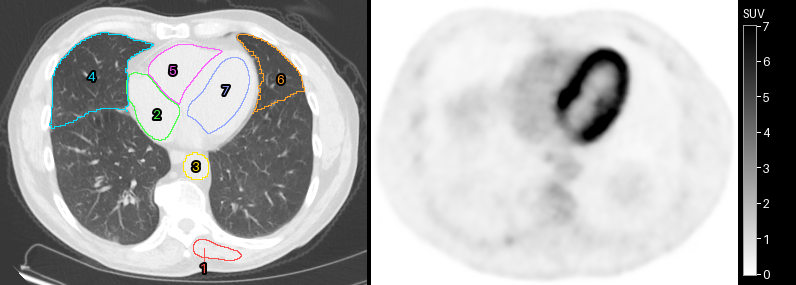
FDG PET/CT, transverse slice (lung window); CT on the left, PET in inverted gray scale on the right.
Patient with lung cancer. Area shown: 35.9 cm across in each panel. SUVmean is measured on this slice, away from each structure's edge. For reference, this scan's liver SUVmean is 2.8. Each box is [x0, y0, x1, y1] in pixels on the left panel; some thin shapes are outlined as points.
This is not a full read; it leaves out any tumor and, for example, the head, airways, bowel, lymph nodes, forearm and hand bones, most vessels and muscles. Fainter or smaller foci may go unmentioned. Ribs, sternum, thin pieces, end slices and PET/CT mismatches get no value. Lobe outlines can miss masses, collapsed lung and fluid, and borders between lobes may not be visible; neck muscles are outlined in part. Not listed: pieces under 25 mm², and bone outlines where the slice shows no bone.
The slice passes through the chest.
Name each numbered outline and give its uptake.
1: left deep back muscles, SUVmean 0.7
2: right atrium, SUVmean 1.6, below the liver
3: aorta, SUVmean 1.7, below the liver
4: right middle lobe, SUVmean 0.4, well below the liver
5: right ventricle, SUVmean 2.0, below the liver
6: left upper lobe, SUVmean 0.3, well below the liver
7: left ventricle, SUVmean 3.4, above the liver
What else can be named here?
Left lower lobe: [209, 92, 313, 237]; SUVmean 0.5, well below the liver
Right lower lobe: [51, 109, 170, 245]; SUVmean 0.6, well below the liver
Myocardium: outline 235,49 244,51 253,60 258,78 257,90 242,122 229,134 213,138 210,134 236,114 246,97 250,75 245,61 238,56 225,58 190,101 186,113 180,103 187,88 212,59; above SUV 7, the top of the scale
Left atrium: [178, 116, 206, 143]; SUVmean 2.5, similar to the liver
Inferior vena cava: [163, 130, 173, 142]
Right deep back muscles: [145, 241, 181, 262]; SUVmean 0.7
Sternum: [155, 24, 188, 39]
Vertebrae (parts of two levels): [156, 181, 206, 232] and [169, 232, 199, 245]; SUVmean 1.9
Right ribs: [45, 55, 56, 79] and [42, 106, 50, 130] and [45, 149, 53, 170] and [55, 196, 78, 229] and outline 164,218 168,222 168,227 161,241 147,249 134,249 152,237
Left ribs: [255, 29, 276, 44] and [292, 55, 306, 74] and [308, 93, 318, 114] and [313, 136, 320, 157] and [305, 179, 317, 206] and outline 207,215 219,229 232,237 278,240 261,248 219,241 204,223